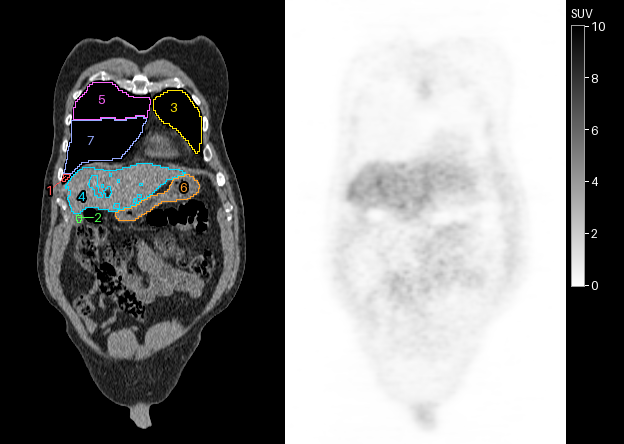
18F-FDG PET/CT, coronal reformat; CT on the left, PET in inverted gray scale on the right.
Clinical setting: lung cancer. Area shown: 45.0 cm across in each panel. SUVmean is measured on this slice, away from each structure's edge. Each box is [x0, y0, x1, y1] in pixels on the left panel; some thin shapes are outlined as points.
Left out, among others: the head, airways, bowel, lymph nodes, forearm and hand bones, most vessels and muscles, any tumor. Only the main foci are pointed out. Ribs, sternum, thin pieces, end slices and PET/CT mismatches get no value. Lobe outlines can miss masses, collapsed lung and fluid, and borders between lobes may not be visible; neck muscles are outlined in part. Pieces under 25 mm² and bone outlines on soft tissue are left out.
The plane lies in the front part of the trunk.
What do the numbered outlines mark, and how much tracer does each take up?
1: right lower lobe
2: gallbladder
3: left upper lobe, SUVmean 0.2, well below the liver
4: liver, SUVmean 2.7
5: right upper lobe, SUVmean 0.3, well below the liver
6: stomach, SUVmean 1.8; within 1 cm of its outline or inside it: peak SUV 4.0 in this picture
7: right middle lobe, SUVmean 0.3, well below the liver
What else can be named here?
Right ventricle: [148, 133, 177, 156]; SUVmean 1.1, below the liver
Sternum: [131, 73, 148, 93]
Right ribs: [89, 75, 99, 80] and [73, 92, 81, 98] and [66, 116, 70, 125] and [63, 141, 67, 151] and [59, 169, 62, 179]
Left ribs: [174, 79, 183, 87] and [192, 96, 199, 104] and [202, 118, 206, 130] and [203, 146, 211, 160] and [216, 172, 224, 184]